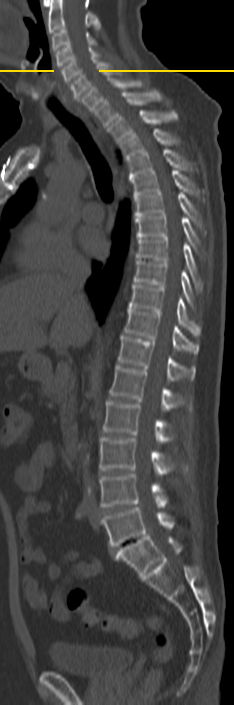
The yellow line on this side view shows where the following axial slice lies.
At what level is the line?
The slice is at C5.
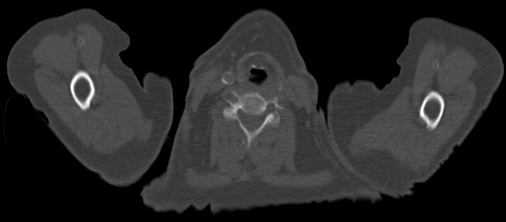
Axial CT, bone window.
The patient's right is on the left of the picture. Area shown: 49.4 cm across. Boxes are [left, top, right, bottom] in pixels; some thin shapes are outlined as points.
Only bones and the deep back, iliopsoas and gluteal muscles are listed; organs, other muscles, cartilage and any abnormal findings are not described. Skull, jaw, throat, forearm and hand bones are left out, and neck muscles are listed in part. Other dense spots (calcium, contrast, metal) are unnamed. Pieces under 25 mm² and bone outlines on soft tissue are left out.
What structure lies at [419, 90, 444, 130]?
Left humerus.
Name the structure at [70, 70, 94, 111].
Right humerus.
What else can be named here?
Left deep back muscles (part): [257, 150, 271, 163]
Part of C6: outline 274,111 279,115 277,126 270,123 265,124 248,144 248,136 240,126 240,122 246,131 254,131 261,127 266,116
C5 vertebra: [223, 91, 282, 118]